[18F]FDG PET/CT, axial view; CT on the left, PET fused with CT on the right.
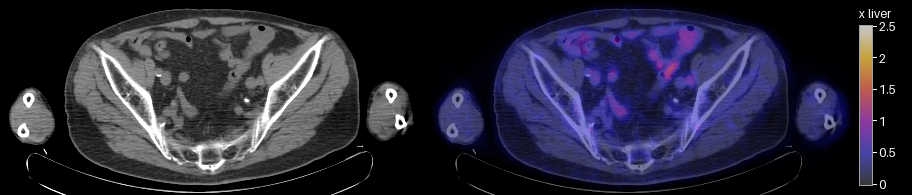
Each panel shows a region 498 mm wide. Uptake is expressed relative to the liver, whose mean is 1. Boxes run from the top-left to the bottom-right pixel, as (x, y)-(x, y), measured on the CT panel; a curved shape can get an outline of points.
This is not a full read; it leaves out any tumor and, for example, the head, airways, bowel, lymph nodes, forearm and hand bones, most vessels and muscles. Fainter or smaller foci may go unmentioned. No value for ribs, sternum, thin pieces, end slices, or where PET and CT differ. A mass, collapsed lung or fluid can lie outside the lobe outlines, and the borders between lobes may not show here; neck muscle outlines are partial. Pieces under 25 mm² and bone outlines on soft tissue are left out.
The slice passes through the pelvis.
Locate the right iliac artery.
At (155, 68)-(162, 76).
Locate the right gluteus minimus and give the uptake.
Outline (91, 56) (97, 60) (110, 88) (131, 116) (120, 111) (102, 93) (89, 65); mean uptake 0.4 times the liver's.
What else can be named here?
Right ilium: outline (94, 46) (113, 58) (148, 93) (155, 121) (160, 127) (162, 152) (115, 93); mean uptake 0.4 times the liver's
Left iliac artery: (256, 76)-(262, 84)
Right iliac vein: (160, 72)-(170, 85)
Right gluteus medius: outline (83, 62) (89, 66) (95, 90) (102, 100) (141, 132) (92, 116) (79, 99) (76, 89) (78, 68); mean uptake 0.3 times the liver's
Right gluteus maximus: (99, 125)-(174, 168); mean uptake 0.2 times the liver's
Left iliopsoas: (261, 38)-(315, 82); mean uptake 0.3 times the liver's
Left gluteus minimus: outline (327, 46) (332, 46) (335, 53) (323, 81) (309, 97) (288, 110) (289, 103) (316, 72) (321, 53); mean uptake 0.4 times the liver's
Left ilium: outline (323, 37) (326, 38) (320, 46) (311, 76) (252, 150) (256, 122) (265, 108) (270, 88); mean uptake 0.4 times the liver's
Left gluteus medius: outline (336, 53) (341, 55) (345, 70) (345, 79) (336, 98) (321, 112) (284, 123) (296, 107) (326, 84); mean uptake 0.3 times the liver's
Left gluteus maximus: (250, 118)-(319, 161); mean uptake 0.3 times the liver's
Left iliac vein: (245, 77)-(256, 88)
Sacrum: (190, 130)-(253, 171) and (163, 137)-(188, 163); mean uptake 0.4 times the liver's
Right iliopsoas: (105, 46)-(155, 87); mean uptake 0.3 times the liver's